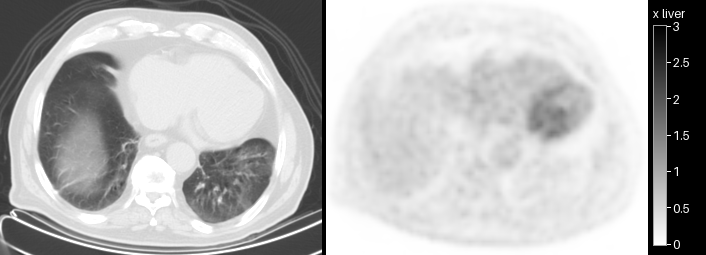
[18F]FDG PET/CT, transverse slice (lung window); CT on the left, PET in inverted gray scale on the right.
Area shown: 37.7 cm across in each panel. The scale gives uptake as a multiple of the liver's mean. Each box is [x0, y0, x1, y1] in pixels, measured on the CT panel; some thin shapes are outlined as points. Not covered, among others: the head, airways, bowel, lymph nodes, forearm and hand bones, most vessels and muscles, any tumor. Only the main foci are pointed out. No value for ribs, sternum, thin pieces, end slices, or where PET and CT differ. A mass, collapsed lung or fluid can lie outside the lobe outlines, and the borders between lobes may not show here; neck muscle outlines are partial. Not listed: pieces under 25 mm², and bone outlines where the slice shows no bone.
The slice passes through the chest.
Structures:
Left lower lobe: [182, 137, 275, 223]; mean uptake 0.3 times the liver's
Right lower lobe: [38, 90, 140, 210] and [60, 125, 65, 134]; mean uptake 0.3 times the liver's
Right middle lobe: [47, 51, 120, 96]; mean uptake 0.3 times the liver's
Myocardium: outline 230,80 249,81 257,86 265,100 263,112 252,129 240,139 229,143 213,143 202,134 200,128 217,135 233,132 249,120 258,106 258,96 254,91 236,87 206,104 196,120 192,109 193,101 216,84; mean uptake 0.9 times the liver's
Right atrium: [129, 56, 189, 122]; mean uptake 0.6 times the liver's
Left ventricle: [197, 88, 258, 134]; mean uptake 1.2 times the liver's
Right ventricle: [176, 54, 248, 103]; mean uptake 0.7 times the liver's
Aorta: [166, 142, 194, 171]; mean uptake 0.6 times the liver's
Inferior vena cava: [138, 112, 167, 128]
Left deep back muscles: [157, 209, 186, 231]; mean uptake 0.3 times the liver's
Right deep back muscles: [114, 207, 147, 224]; mean uptake 0.4 times the liver's
Sternum: [164, 31, 173, 35]
Vertebrae (parts of three levels): [134, 160, 174, 192] and [137, 192, 147, 200] and [157, 196, 168, 201] and [136, 199, 169, 213] and [151, 219, 155, 225]
Right ribs: [72, 42, 81, 49] and [34, 95, 42, 132] and outline 36,165 40,166 51,188 56,193 54,198 43,186 37,173 and [125, 187, 137, 206] and [80, 214, 105, 222]
Left ribs: outline 255,58 272,85 272,91 250,66 251,60 and [275, 136, 284, 174] and outline 263,197 267,198 258,212 245,223 236,226 244,215 and [191, 220, 210, 232]